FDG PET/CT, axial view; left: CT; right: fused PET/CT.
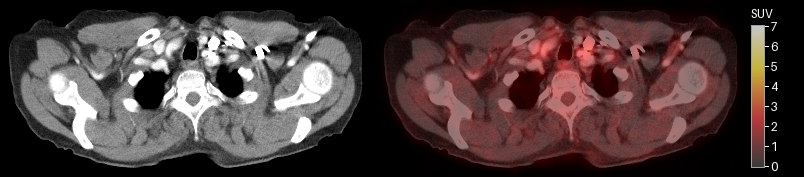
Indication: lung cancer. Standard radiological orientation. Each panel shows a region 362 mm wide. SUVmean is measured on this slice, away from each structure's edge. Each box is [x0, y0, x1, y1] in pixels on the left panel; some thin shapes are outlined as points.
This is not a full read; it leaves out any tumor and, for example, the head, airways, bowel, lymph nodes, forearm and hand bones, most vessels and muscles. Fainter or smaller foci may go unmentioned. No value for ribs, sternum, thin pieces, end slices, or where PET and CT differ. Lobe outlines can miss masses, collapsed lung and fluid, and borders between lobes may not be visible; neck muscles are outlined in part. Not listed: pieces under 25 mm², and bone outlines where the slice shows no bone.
The slice passes through the thoracic inlet.
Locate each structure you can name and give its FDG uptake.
| Structure | Location | Uptake |
|---|---|---|
| left upper lobe | [218, 68, 240, 94] | - |
| right upper lobe | [137, 74, 165, 105] | - |
| left thyroid lobe | [198, 35, 206, 45] | - |
| left deep back muscles | [200, 109, 225, 136] | SUVmean 0.9 |
| right deep back muscles | [161, 112, 191, 136] | SUVmean 1.0 |
| left clavicle | [223, 30, 243, 48] | - |
| right clavicle | [137, 29, 159, 46] | - |
| left humerus | [301, 62, 332, 95] | SUVmean 0.6 |
| right humerus | [49, 73, 72, 94] | - |
| left scapula | [275, 92, 321, 109] and [291, 115, 311, 142] | SUVmean 0.9 |
| right scapula | outline 73,82 80,97 96,111 95,119 85,124 85,133 92,145 89,148 84,147 73,132 74,109 59,103 54,97 | SUVmean 0.9 |
| vertebrae (parts of two levels) | [177, 71, 205, 87] and outline 200,86 207,94 216,97 220,105 203,109 195,131 188,114 166,106 177,98 178,89 | SUVmean 1.6 |
| right ribs | [129, 72, 142, 85] and [163, 88, 175, 101] and [124, 99, 137, 111] | - |
| left ribs | [238, 67, 253, 79] and [207, 84, 222, 96] and [238, 92, 256, 102] | - |